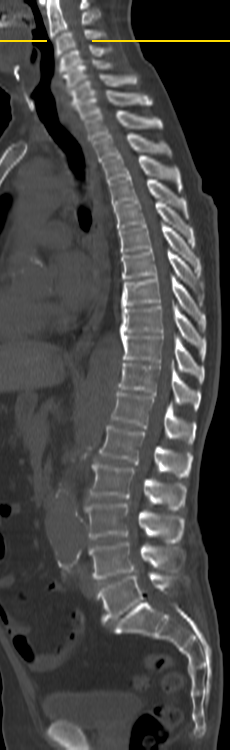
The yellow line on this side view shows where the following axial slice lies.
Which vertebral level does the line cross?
The line runs through the body of C3.
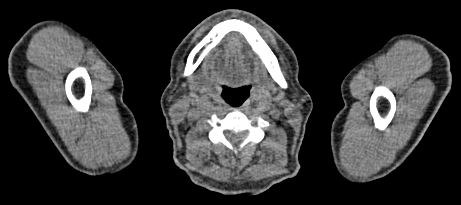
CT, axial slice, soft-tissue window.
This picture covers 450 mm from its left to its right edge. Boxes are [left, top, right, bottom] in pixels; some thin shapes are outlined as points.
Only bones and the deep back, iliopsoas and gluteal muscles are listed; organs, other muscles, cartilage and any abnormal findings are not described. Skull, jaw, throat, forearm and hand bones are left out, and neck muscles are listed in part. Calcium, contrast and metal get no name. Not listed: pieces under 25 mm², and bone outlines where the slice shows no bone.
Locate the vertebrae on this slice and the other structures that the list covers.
The C3 vertebra is at [208, 112, 268, 152]. Left humerus at [370, 86, 395, 130]. Right humerus at [66, 67, 91, 112].